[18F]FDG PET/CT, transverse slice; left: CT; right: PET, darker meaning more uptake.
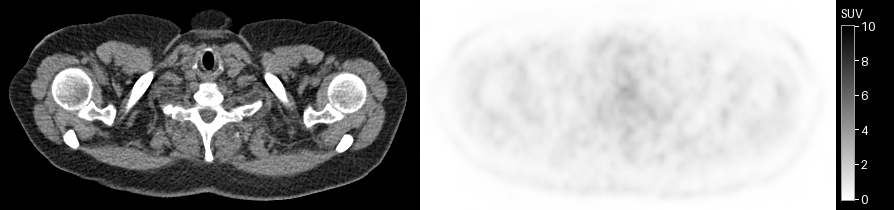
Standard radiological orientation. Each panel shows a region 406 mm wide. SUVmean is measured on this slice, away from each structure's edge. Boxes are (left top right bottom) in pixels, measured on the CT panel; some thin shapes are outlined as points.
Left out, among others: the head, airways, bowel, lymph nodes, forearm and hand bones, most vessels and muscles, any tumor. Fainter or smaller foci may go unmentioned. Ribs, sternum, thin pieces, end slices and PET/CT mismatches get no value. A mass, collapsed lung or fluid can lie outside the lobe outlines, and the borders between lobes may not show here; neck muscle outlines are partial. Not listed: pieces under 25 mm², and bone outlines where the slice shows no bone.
Level of the thoracic inlet.
[{"structure": "left deep back muscles", "location": "(213 128 239 158)", "uptake": "SUVmean 1.0"}, {"structure": "right deep back muscles", "location": "(173 123 200 154)", "uptake": "SUVmean 1.0"}, {"structure": "left clavicle", "location": "outline 266,72 272,74 279,81 289,105 271,88 265,78"}, {"structure": "right clavicle", "location": "outline 150,71 153,73 149,83 127,109 127,103 134,86 144,74"}, {"structure": "left humerus", "location": "(327 73 366 115)", "uptake": "SUVmean 0.6"}, {"structure": "right humerus", "location": "(52 68 92 112)", "uptake": "SUVmean 0.7"}, {"structure": "left scapula", "location": "(304 102 346 126) and (337 135 352 151)", "uptake": "SUVmean 0.8"}, {"structure": "right scapula", "location": "(74 100 115 124) and (64 130 78 147)", "uptake": "SUVmean 1.0"}, {"structure": "vertebrae (parts of two levels)", "location": "(193 83 223 105) and outline 175,108 196,109 207,125 217,117 215,108 237,112 242,119 223,122 212,132 208,143 212,159 207,161 200,129 191,119 173,119", "uptake": "SUVmean 2.3"}, {"structure": "right rib", "location": "(164 105 180 113)"}, {"structure": "left rib", "location": "(234 102 260 115)"}]